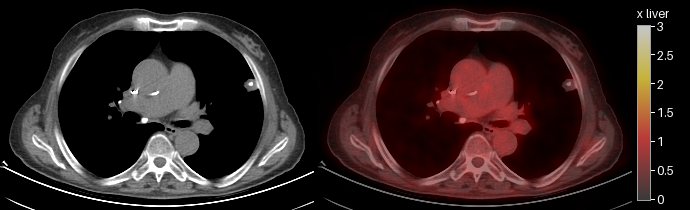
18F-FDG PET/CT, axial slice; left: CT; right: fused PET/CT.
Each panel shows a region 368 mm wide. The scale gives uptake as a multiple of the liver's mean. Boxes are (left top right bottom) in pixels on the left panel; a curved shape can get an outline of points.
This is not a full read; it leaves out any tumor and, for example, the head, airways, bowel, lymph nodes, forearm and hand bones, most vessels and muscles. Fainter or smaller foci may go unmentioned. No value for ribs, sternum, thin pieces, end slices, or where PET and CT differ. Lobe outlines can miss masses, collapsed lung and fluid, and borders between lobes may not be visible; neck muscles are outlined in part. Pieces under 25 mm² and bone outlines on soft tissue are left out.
The slice passes through the chest.
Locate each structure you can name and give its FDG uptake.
On this slice:
- Left lower lobe: (185 134 245 177); mean uptake 0.2 times the liver's
- Right lower lobe: (64 121 163 177); mean uptake 0.2 times the liver's
- Left upper lobe: (162 32 262 158); mean uptake 0.2 times the liver's
- Right upper lobe: (59 31 158 136); mean uptake 0.2 times the liver's
- Aorta: (133 59 166 90) and (174 130 199 155); mean uptake 0.8 times the liver's
- Pulmonary artery: outline 178,64 191,71 193,89 187,107 197,120 208,124 206,130 197,128 177,109 160,115 149,115 124,105 130,100 142,102 158,94 166,85 171,68; mean uptake 0.8 times the liver's
- Left deep back muscles: (163 175 189 190)
- Right deep back muscles: (130 175 154 188)
- Left scapula: (260 138 287 164)
- Right scapula: outline 34,135 51,148 57,160 64,167 58,165 48,151 34,143 32,139
- Sternum: (147 19 180 31)
- Vertebrae (parts of two levels): (134 134 184 180) and (155 172 163 180); mean uptake 0.7 times the liver's
- Right ribs: (60 51 80 83) and outline 56,133 62,138 69,152 80,165 80,173 69,163 62,152 and outline 143,153 145,159 136,168 131,177 108,184 107,179 129,169
- Left ribs: outline 245,56 250,59 258,73 263,87 264,100 255,85 254,75 and outline 176,153 189,168 205,180 204,183 196,182 186,176 174,160 and outline 253,160 239,178 229,184 219,186 224,178 237,171 247,162